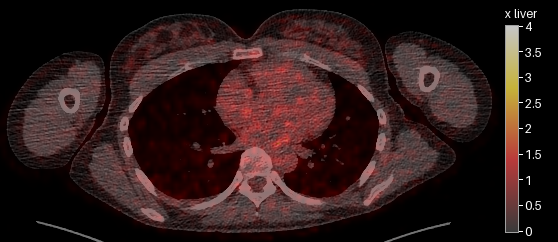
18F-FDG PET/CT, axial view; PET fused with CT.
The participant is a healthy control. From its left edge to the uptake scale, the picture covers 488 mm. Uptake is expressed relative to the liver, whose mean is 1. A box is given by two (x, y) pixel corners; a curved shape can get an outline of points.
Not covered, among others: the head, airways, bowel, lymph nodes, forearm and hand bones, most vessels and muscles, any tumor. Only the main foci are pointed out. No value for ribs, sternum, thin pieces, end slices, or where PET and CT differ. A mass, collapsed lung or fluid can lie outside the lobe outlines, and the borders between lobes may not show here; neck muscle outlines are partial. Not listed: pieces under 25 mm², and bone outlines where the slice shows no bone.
Thoracic level.
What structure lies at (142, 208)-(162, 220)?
Right scapula.
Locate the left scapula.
At (364, 176)-(392, 204).
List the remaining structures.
Left paraspinal muscles: (262, 196)-(301, 218); about 0.4 x liver
Right ribs: (183, 64)-(190, 70) and (129, 96)-(141, 110) and (120, 117)-(127, 130) and (123, 137)-(131, 156) and (135, 170)-(156, 195) and outline (237, 173) (241, 178) (239, 184) (223, 200) (207, 207) (196, 207) (221, 194) (232, 183)
Lower lobe of the left lung: (284, 138)-(374, 197); about 0.4 x liver
Upper lobe of the left lung: (320, 73)-(378, 144); about 0.2 x liver
Left humerus: (418, 66)-(439, 91); about 0.3 x liver
Sternum: (233, 48)-(261, 58)
Lower lobe of the right lung: (131, 129)-(240, 200); about 0.3 x liver
Heart muscle: outline (312, 80) (327, 85) (336, 99) (330, 123) (318, 132) (309, 132) (306, 125) (323, 115) (326, 97) (321, 92) (302, 96) (279, 92); about 0.4 x liver
Left ventricle: (274, 93)-(325, 124); about 0.8 x liver
Aorta: (275, 152)-(297, 172) and (260, 96)-(268, 106); about 0.8 x liver
Vertebrae (parts of two levels): (242, 148)-(270, 166) and (265, 179)-(275, 189) and (240, 182)-(248, 189) and (240, 188)-(275, 206)
Right atrium: (216, 74)-(256, 127); about 0.8 x liver
Left ribs: (302, 56)-(328, 69) and (359, 85)-(373, 99) and (377, 110)-(385, 123) and (376, 134)-(384, 150) and (360, 162)-(375, 184) and outline (275, 173) (290, 190) (318, 203) (301, 202) (288, 196) (274, 183) (273, 176)
Middle lobe of the right lung: (129, 61)-(239, 135); about 0.2 x liver
Right humerus: (58, 88)-(79, 113); about 0.3 x liver
Right ventricle: (251, 60)-(315, 90); about 0.7 x liver
Left atrium: (243, 113)-(305, 146); about 0.8 x liver
Right paraspinal muscles: (219, 196)-(253, 218); about 0.3 x liver